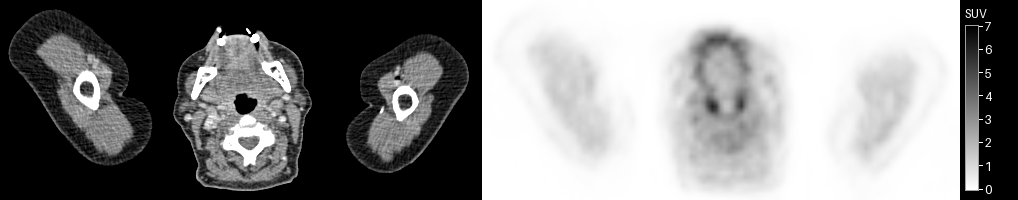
PET/CT with FDG, axial view; CT on the left, PET in inverted gray scale on the right.
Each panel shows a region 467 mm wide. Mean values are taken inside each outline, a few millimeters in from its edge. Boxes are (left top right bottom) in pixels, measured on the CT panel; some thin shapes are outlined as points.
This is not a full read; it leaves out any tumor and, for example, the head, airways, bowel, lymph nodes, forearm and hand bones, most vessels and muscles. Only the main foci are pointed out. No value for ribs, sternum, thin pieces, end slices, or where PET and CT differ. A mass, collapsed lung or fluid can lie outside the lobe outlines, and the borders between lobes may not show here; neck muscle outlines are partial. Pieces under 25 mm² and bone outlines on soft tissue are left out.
Level of the upper cervical spine.
Outlined structures:
Left humerus: (392 85 417 121); SUVmean 1.1
Right humerus: (74 70 99 110); SUVmean 1.2
Cervical vertebrae (parts of two levels): (240 116 254 124) and (225 124 273 164); SUVmean 2.5
There is a focus of increased uptake at the level of the upper neck, right of the midline, in front of the spine (peak SUV 6.1 in this picture), at (225 99 235 112). A focus of increased uptake lies at the level of the upper neck, near the midline, in front of the spine, at (255 96 261 109); peak SUV 5.5 in this picture. There is a focus of increased uptake at the level of the upper neck, over 4 cm in front of the spine (peak SUV 5.0 in this picture), at (225 37 245 44).